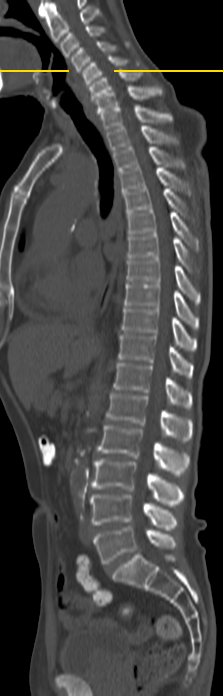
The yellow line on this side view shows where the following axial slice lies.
The line runs through the body of C5.
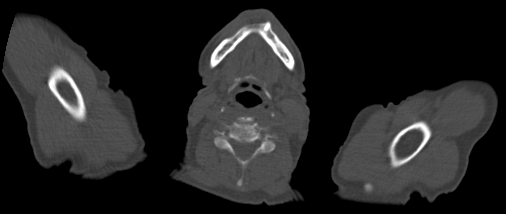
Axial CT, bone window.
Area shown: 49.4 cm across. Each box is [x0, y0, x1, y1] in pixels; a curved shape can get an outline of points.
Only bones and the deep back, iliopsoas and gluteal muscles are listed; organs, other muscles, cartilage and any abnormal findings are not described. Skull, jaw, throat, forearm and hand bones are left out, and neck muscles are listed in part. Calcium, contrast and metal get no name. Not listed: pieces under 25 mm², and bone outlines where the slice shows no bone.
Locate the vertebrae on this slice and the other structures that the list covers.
[{"structure": "part of C4", "location": "[240, 117, 253, 121]"}, {"structure": "C5 vertebra", "location": "[224, 122, 268, 141] and [254, 134, 276, 153] and [214, 129, 231, 150]"}, {"structure": "part of C6", "location": "[220, 139, 228, 145]"}, {"structure": "left humerus", "location": "[389, 120, 432, 167]"}, {"structure": "right humerus", "location": "[47, 64, 85, 121]"}, {"structure": "left deep back muscles (part)", "location": "[251, 159, 270, 182]"}, {"structure": "right deep back muscles (part)", "location": "[211, 159, 231, 179]"}]